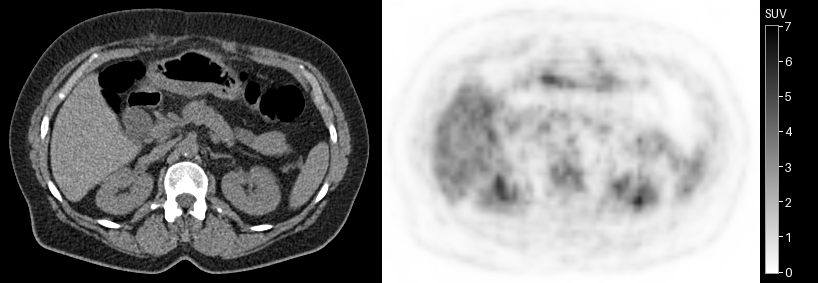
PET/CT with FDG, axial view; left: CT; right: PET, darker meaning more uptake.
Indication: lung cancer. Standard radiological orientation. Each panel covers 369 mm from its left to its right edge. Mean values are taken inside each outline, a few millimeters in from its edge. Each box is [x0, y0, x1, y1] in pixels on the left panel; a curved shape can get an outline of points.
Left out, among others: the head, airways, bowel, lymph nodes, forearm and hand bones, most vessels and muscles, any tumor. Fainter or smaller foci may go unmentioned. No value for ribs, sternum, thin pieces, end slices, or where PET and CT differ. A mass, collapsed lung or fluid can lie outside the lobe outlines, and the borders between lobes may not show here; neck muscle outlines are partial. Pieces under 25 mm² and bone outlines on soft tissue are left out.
Abdominal level.
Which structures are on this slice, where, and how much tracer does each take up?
Left adrenal gland at [209, 152, 230, 159]. Left kidney [222, 166, 279, 214]: SUVmean 3.1, similar to the liver. Right kidney [95, 168, 153, 214]: SUVmean 2.8, similar to the liver. The liver is at [51, 74, 141, 200] and [202, 51, 222, 60], SUVmean 2.9. Pancreas [183, 101, 234, 147]: SUVmean 1.6, below the liver. The spleen is at [289, 141, 328, 208], SUVmean 2.3, below the liver. Stomach, [146, 49, 242, 100], SUVmean 2.1; in or next to it: peak SUV 4.8 in this picture. The aorta is at [179, 138, 198, 156], SUVmean 1.9, below the liver. Inferior vena cava at [152, 145, 168, 157]. Portal and splenic vein at [149, 125, 164, 136] and [211, 132, 219, 144]. The left deep back muscles are at [192, 212, 253, 254], SUVmean 0.8. Right deep back muscles, [114, 215, 179, 253], SUVmean 0.7. The left psoas is at [211, 178, 213, 191]. Vertebrae (parts of two levels) [165, 161, 207, 221] and [171, 208, 181, 217] and [191, 209, 198, 217]: SUVmean 2.9. Right ribs: [42, 118, 47, 139] and [49, 183, 61, 200] and [98, 222, 119, 227]. The left ribs are at [329, 126, 336, 142] and [316, 185, 327, 202] and [251, 226, 270, 230].
Increased uptake in or close to the left kidney lies at [252, 195, 259, 204]; peak SUV 5.9 in this picture. On PET there is increased uptake at [114, 178, 123, 198], in or next to the right kidney (peak SUV 5.5 in this picture).